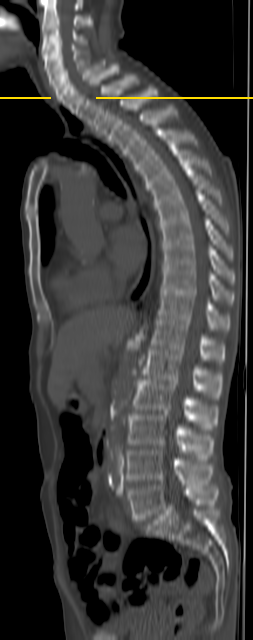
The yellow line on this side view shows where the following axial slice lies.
The line runs through the body of C7.
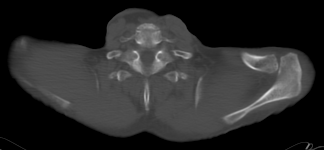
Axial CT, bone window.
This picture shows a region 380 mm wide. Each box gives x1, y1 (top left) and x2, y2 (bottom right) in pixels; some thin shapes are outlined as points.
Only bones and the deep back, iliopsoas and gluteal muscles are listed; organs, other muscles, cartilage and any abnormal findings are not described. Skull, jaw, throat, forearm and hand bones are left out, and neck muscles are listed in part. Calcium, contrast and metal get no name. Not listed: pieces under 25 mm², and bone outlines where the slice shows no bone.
Part of C6: x1=138 y1=24 x2=157 y2=29. C7 vertebra at x1=120 y1=30 x2=172 y2=47. Part of T1 at x1=117 y1=50 x2=175 y2=74. The part of T2 is at x1=144 y1=82 x2=149 y2=109 and x1=117 y1=70 x2=130 y2=80 and x1=165 y1=72 x2=177 y2=81. Left 1st rib: x1=172 y1=50 x2=192 y2=58. The left 2nd rib is at x1=174 y1=71 x2=187 y2=78. Right 1st rib at x1=106 y1=51 x2=118 y2=58. Right 2nd rib at x1=108 y1=70 x2=120 y2=77. Left clavicle at x1=243 y1=53 x2=277 y2=72. Left scapula at outline 290,55 296,58 300,68 298,91 291,96 253,108 233,121 225,120 225,116 258,99 273,84 280,60. Left deep back muscles: x1=151 y1=77 x2=171 y2=107. Right deep back muscles: x1=122 y1=73 x2=141 y2=106.